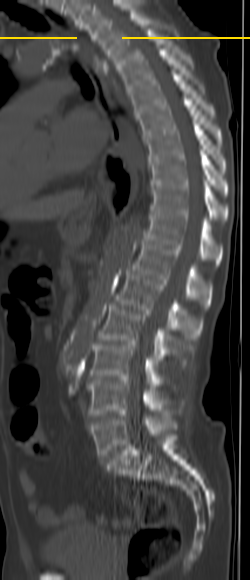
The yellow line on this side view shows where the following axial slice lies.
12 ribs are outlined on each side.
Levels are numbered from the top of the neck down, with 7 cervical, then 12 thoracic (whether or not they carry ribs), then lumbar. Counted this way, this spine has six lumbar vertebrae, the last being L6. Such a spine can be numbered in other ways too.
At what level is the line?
The line crosses the T4 vertebral body.
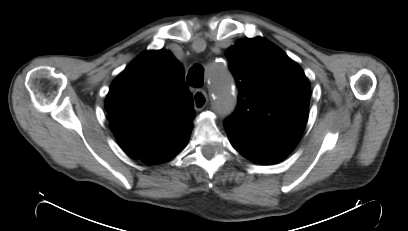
Transverse CT slice, soft-tissue window.
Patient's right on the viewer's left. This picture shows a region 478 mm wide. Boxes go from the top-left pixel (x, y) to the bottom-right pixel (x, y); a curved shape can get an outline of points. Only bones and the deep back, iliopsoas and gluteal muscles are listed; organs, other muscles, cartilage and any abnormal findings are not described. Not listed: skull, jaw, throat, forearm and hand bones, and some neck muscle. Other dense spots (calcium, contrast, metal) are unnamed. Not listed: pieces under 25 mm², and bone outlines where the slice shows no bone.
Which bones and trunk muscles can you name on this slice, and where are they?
T4: (193, 115) to (222, 143). The part of T5 is at outline (198, 147) (207, 161) (220, 149) (228, 153) (230, 158) (220, 164) (211, 177) (203, 167) (195, 163) (179, 166). Left rib 1: (245, 25) to (261, 37). Left rib 2 at (287, 51) to (300, 62). The left rib 3 is at (305, 70) to (314, 80). Left rib 4: (313, 85) to (320, 100). The left rib 5 is at (307, 107) to (316, 133) and (222, 138) to (235, 153). The left rib 6 is at outline (298, 152) (296, 158) (283, 171) (249, 171) (252, 166) (279, 165). Right rib 1 at (147, 40) to (162, 49). The right rib 2 is at (112, 65) to (124, 75). Right rib 3 at (100, 87) to (107, 97). Right rib 4 at (97, 108) to (103, 126). The right rib 5 is at (109, 140) to (141, 169) and (176, 141) to (194, 161). Left clavicle: (217, 19) to (244, 38). The right clavicle is at (158, 21) to (189, 40). The left humerus is at (350, 69) to (376, 99). Right humerus: (25, 66) to (66, 111). The left scapula is at outline (328, 133) (337, 134) (333, 146) (320, 154) (298, 185) (286, 191) (283, 190) (284, 186) (295, 181) (313, 162). The right scapula is at outline (65, 97) (69, 99) (88, 145) (124, 176) (129, 187) (94, 156) (76, 131) (65, 127) (52, 116) (51, 112). Left paraspinal muscles: (216, 165) to (246, 187). Right paraspinal muscles at (173, 165) to (206, 186).